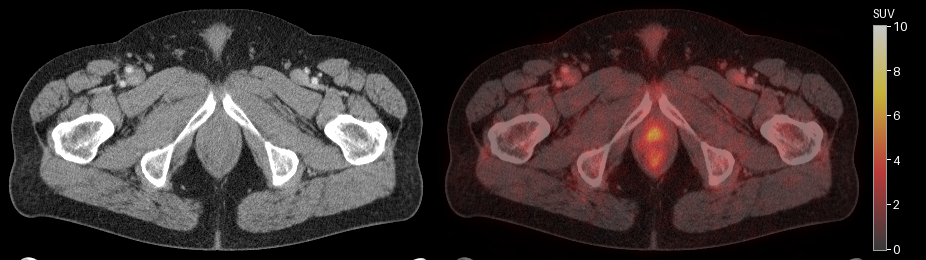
18F-FDG PET/CT, axial slice; CT on the left, PET fused with CT on the right.
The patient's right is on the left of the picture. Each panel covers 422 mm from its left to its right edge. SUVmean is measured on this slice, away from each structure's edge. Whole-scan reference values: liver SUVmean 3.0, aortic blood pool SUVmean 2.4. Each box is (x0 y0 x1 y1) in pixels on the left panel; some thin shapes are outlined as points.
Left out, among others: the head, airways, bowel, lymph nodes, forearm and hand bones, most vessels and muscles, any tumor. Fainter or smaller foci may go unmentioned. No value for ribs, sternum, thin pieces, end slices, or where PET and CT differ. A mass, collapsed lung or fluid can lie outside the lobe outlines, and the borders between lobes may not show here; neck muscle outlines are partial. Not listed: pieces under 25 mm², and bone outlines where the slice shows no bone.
Pelvic level.
The left gluteus maximus is at (241 165 390 231), SUVmean about 0.7. Right gluteus maximus (45 160 197 228): SUVmean about 0.7. The left iliopsoas is at (324 91 343 114), SUVmean about 1.3. Right iliopsoas (93 89 116 114): SUVmean about 1.2. Left ischium and pubic bone outline 225,91 265,142 297,155 297,167 283,184 273,184 273,172 264,143 244,131 225,111 222,104: SUVmean about 1.8. The right ischium and pubic bone are at outline 210,91 215,102 212,113 189,136 175,143 166,181 160,187 154,185 142,171 142,157 175,142, SUVmean about 1.7. The left femur is at (324 114 386 165), SUVmean about 1.4. Right femur, (52 113 114 163), SUVmean about 1.3.
There is also increased uptake at (211 127 225 140) (peak SUV 5.9 in this picture), outside the named organs.